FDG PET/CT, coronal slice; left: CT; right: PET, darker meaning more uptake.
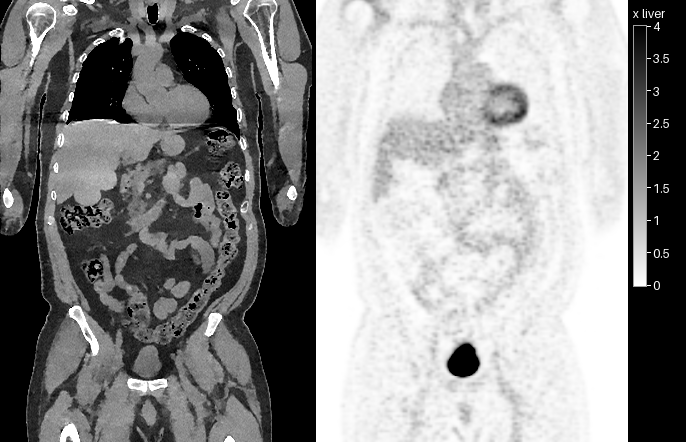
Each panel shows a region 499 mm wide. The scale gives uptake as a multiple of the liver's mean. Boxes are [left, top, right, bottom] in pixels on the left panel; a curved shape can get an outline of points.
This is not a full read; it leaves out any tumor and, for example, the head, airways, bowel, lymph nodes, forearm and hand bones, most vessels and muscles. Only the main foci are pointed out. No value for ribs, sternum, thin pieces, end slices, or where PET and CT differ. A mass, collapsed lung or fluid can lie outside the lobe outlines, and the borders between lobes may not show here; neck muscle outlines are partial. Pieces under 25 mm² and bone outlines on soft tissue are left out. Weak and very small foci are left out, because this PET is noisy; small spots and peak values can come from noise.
The plane lies in the middle of the trunk.
Structures:
Bladder: [133, 346, 160, 376]; peak above the display maximum of 4 x liver
Gallbladder: [76, 192, 94, 203]; about 0.2 x liver
Liver: [56, 119, 171, 203]; here 0.9 times the whole liver's mean
Lower lobe of the left lung: [225, 125, 238, 136]
Middle lobe of the right lung: [67, 84, 126, 120]; about 0.2 x liver
Upper lobe of the left lung: [170, 31, 237, 126]; about 0.2 x liver
Upper lobe of the right lung: [77, 36, 131, 84]; about 0.2 x liver
Pancreas: outline 156,159 165,159 165,170 163,173 156,171 149,174 145,179 137,181 137,191 139,192 142,211 133,218 126,208 127,201 131,199 132,195 130,193 130,182 133,172 147,161; about 0.6 x liver
Stomach with its contents: [160, 132, 184, 154]; about 1.1 x liver
Left lobe of the thyroid: [159, 0, 167, 18]; about 1.1 x liver
Right lobe of the thyroid: [138, 0, 145, 15]
Heart muscle: outline 180,84 194,85 207,97 209,114 203,123 176,128 175,126 169,126 163,119 159,107 177,124 187,124 194,121 204,111 204,104 195,91 183,88 171,95 168,93 172,86; about 2.1 x liver
Right atrium: [122, 85, 159, 123]; about 1.0 x liver
Left ventricle: [158, 89, 203, 123]; about 1.5 x liver
Aorta: [133, 44, 163, 101]; about 0.9 x liver
Left external iliac or femoral artery: [177, 350, 182, 359]
Right iliac artery: [115, 330, 121, 347]
Left external iliac or femoral vein: [174, 356, 189, 387]; about 0.7 x liver
Right external iliac or femoral vein: [113, 347, 121, 370]
Portal or splenic vein: [121, 155, 127, 161] and [138, 180, 145, 185] and [147, 180, 150, 183]
Pulmonary artery: [155, 64, 171, 84]; about 0.9 x liver
Left gluteus medius: [225, 337, 238, 351]
Right gluteus medius: [46, 326, 70, 374]; about 0.2 x liver
Left gluteus minimus: [214, 326, 223, 350]
Right gluteus minimus: [70, 320, 83, 355]; about 0.2 x liver
Left iliopsoas muscle: [183, 318, 211, 390]; about 0.3 x liver
Right iliopsoas muscle: [79, 318, 114, 405]; about 0.2 x liver
Left iliac bone: [206, 312, 221, 336]; about 0.5 x liver
Left pubic bone near the pubic tubercle: [147, 378, 167, 390]; about 0.7 x liver
Right iliac bone: outline 72,305 79,306 95,338 97,349 93,355 90,343 84,337 79,323 69,315 68,308; about 0.3 x liver
Right pubis: [126, 377, 146, 391]; about 0.7 x liver
Right clavicle: [81, 0, 92, 3]
Left femur: [224, 433, 235, 441]
Right femur: [60, 421, 79, 441]; about 0.2 x liver
Left humerus: [244, 0, 277, 84] and [288, 186, 296, 198]; about 0.2 x liver
Right humerus: [26, 0, 56, 49] and [2, 189, 12, 206]; about 0.2 x liver
Left scapula: [231, 0, 238, 3]
Right scapula: [62, 1, 76, 15]; about 0.6 x liver
Right ribs: [109, 27, 122, 40] and [93, 39, 103, 44] and [80, 54, 85, 61] and [72, 74, 78, 81] and [69, 92, 73, 100] and [63, 111, 67, 120] and [58, 134, 62, 145] and [53, 164, 57, 171] and [51, 191, 55, 199]
Left ribs: [182, 25, 195, 31] and [202, 34, 210, 40] and [218, 49, 223, 56] and [226, 67, 231, 76] and [230, 87, 234, 98] and [237, 109, 240, 121] and [240, 137, 245, 149] and [246, 171, 248, 180] and [241, 202, 248, 213]